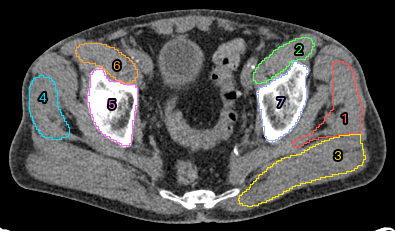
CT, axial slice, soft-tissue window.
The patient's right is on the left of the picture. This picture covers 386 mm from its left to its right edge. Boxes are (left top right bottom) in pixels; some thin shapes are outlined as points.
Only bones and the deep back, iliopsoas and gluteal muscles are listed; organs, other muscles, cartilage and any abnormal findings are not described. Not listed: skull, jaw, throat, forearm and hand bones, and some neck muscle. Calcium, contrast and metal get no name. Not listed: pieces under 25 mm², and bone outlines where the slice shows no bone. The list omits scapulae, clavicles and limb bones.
Pelvis.
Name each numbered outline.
1: left gluteus medius
2: left iliopsoas
3: left gluteus maximus
4: right gluteus medius
5: right hip bone
6: right iliopsoas
7: left hip bone
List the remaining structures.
Sacrum: (161 189 238 208)
Right gluteus maximus: (30 138 165 208)
Left gluteus minimus: outline 319,58 328,63 328,93 309,128 303,133 293,134 312,94 315,63
Right gluteus minimus: outline 65,74 71,77 75,94 88,110 100,136 82,131 65,106 62,100